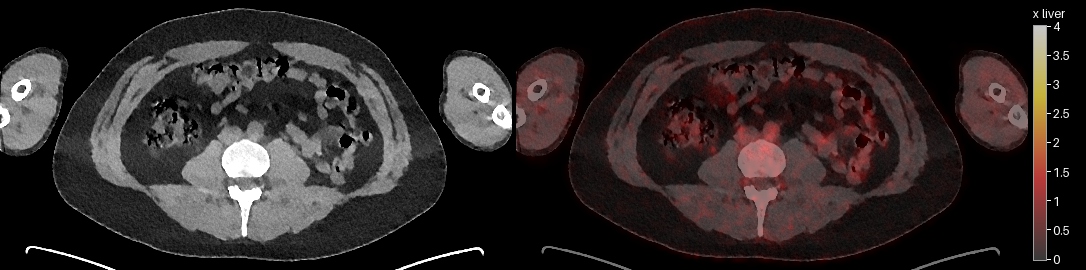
18F-FDG PET/CT, axial slice; left: CT; right: fused PET/CT.
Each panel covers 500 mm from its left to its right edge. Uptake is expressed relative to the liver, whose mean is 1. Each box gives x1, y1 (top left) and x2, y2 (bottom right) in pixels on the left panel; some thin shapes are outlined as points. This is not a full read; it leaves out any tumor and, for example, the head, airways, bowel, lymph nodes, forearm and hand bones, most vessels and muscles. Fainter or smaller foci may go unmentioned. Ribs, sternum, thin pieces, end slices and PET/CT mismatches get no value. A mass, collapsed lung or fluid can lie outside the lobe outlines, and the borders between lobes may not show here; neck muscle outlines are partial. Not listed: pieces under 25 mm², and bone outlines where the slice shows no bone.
The slice passes through the abdomen.
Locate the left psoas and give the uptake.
At x1=269 y1=140 x2=307 y2=182; mean uptake 0.2 times the liver's.
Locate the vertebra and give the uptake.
At x1=221 y1=140 x2=269 y2=176 and outline 230,188 238,189 245,197 253,189 260,191 260,198 252,203 244,222 244,236 241,234 241,208 230,196; mean uptake 0.7 times the liver's.
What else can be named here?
Right deep back muscles: x1=167 y1=195 x2=239 y2=236; mean uptake 0.3 times the liver's
Inferior vena cava: x1=219 y1=128 x2=240 y2=142
Right psoas: x1=184 y1=144 x2=220 y2=185; mean uptake 0.2 times the liver's
Left deep back muscles: x1=251 y1=192 x2=323 y2=237; mean uptake 0.3 times the liver's
Aorta: x1=245 y1=122 x2=263 y2=138; mean uptake 1.0 times the liver's